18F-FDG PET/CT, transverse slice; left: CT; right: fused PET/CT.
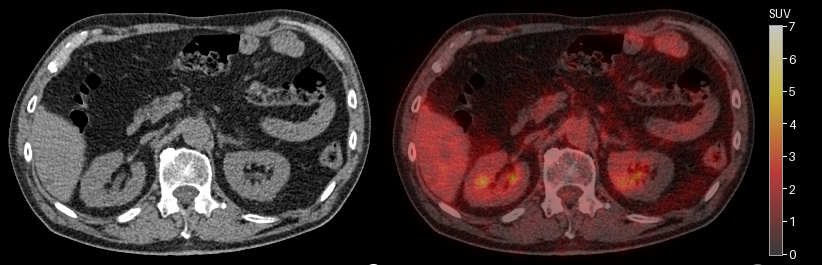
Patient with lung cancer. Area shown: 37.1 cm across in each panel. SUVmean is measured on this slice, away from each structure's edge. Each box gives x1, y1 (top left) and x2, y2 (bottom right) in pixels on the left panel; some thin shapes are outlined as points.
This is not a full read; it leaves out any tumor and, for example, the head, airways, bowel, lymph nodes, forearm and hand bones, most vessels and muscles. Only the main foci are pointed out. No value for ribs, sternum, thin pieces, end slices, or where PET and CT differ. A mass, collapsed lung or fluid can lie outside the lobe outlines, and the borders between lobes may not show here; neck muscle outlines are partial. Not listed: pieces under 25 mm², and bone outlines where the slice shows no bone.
Abdomen.
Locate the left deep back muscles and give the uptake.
At x1=195 y1=211 x2=251 y2=240; SUVmean 0.7.
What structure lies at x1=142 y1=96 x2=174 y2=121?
Pancreas, SUVmean 1.5, below the liver.
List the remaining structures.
Right kidney: x1=79 y1=151 x2=144 y2=206; SUVmean 2.1, similar to the liver
Liver: x1=31 y1=105 x2=84 y2=201; SUVmean 2.1
Right deep back muscles: x1=113 y1=213 x2=180 y2=240; SUVmean 0.7
Left kidney: x1=224 y1=150 x2=289 y2=200; SUVmean 1.4, below the liver
Left adrenal gland: x1=218 y1=133 x2=240 y2=146
Right ribs: x1=28 y1=96 x2=37 y2=110 and x1=24 y1=142 x2=30 y2=159 and x1=55 y1=202 x2=75 y2=216 and x1=118 y1=208 x2=140 y2=221
Vertebrae (parts of two levels): x1=158 y1=148 x2=224 y2=216 and x1=172 y1=204 x2=177 y2=212 and x1=196 y1=204 x2=200 y2=212; SUVmean 1.0
Aorta: x1=181 y1=117 x2=209 y2=146; SUVmean 1.7, below the liver
Inferior vena cava: x1=144 y1=133 x2=154 y2=139
Left ribs: x1=349 y1=90 x2=355 y2=107 and x1=350 y1=131 x2=355 y2=147 and x1=321 y1=182 x2=334 y2=200 and x1=244 y1=214 x2=277 y2=221